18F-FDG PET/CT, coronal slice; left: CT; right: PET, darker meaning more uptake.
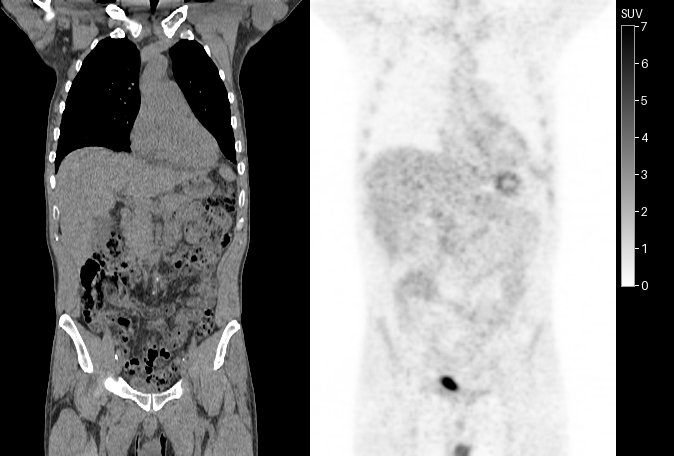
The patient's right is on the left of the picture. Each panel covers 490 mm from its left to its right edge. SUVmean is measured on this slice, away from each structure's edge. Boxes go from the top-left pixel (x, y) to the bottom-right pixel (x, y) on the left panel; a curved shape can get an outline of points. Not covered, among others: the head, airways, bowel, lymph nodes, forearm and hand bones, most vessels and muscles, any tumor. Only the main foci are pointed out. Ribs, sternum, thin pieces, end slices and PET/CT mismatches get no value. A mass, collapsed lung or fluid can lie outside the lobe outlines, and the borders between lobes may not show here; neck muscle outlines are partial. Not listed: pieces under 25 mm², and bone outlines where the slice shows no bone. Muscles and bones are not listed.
The plane lies in the middle of the trunk.
[{"structure": "bladder", "location": "(130, 377) to (155, 393)", "uptake": "peak above the display maximum of SUV 7"}, {"structure": "gallbladder", "location": "(91, 214) to (111, 250)", "uptake": "mean SUV 1.4"}, {"structure": "liver", "location": "(56, 148) to (192, 267)", "uptake": "mean SUV 1.8"}, {"structure": "lower lobe of the left lung", "location": "(218, 137) to (234, 162)"}, {"structure": "lower lobe of the right lung", "location": "outline (63, 111) (76, 114) (91, 124) (105, 129) (110, 135) (125, 141) (128, 143) (129, 151) (113, 151) (109, 147) (103, 147) (102, 145) (77, 147) (66, 153) (59, 161) (56, 172) (55, 158)", "uptake": "mean SUV 0.3"}, {"structure": "middle lobe of the right lung", "location": "(65, 103) to (139, 142)", "uptake": "mean SUV 0.4"}, {"structure": "upper lobe of the left lung", "location": "(169, 39) to (232, 142)", "uptake": "mean SUV 0.3"}, {"structure": "upper lobe of the right lung", "location": "(65, 38) to (140, 108)", "uptake": "mean SUV 0.4"}, {"structure": "pancreas", "location": "(124, 206) to (150, 247) and (159, 193) to (189, 213)", "uptake": "mean SUV 1.9"}, {"structure": "spleen", "location": "(219, 167) to (234, 181)", "uptake": "mean SUV 1.6"}, {"structure": "stomach with its contents", "location": "(182, 175) to (213, 198)", "uptake": "mean SUV 2.4"}, {"structure": "left lobe of the thyroid", "location": "(158, 0) to (165, 7)"}, {"structure": "right lobe of the thyroid", "location": "(140, 0) to (148, 7)"}, {"structure": "heart muscle", "location": "outline (178, 113) (187, 114) (213, 135) (218, 148) (218, 157) (214, 164) (210, 166) (194, 166) (189, 162) (174, 159) (169, 155) (163, 142) (164, 131) (168, 140) (185, 158) (197, 163) (208, 163) (214, 159) (215, 155) (214, 146) (204, 131) (193, 125) (182, 125) (176, 117)", "uptake": "mean SUV 1.9"}, {"structure": "right atrium", "location": "(129, 109) to (160, 157)", "uptake": "mean SUV 1.1"}, {"structure": "left ventricle", "location": "(164, 116) to (214, 162)", "uptake": "mean SUV 1.3"}, {"structure": "right ventricle", "location": "outline (161, 133) (163, 145) (168, 155) (173, 158) (172, 160) (157, 159) (155, 157) (157, 148) (161, 142)", "uptake": "mean SUV 1.3"}, {"structure": "aorta", "location": "(143, 56) to (168, 123) and (154, 272) to (156, 277)", "uptake": "mean SUV 1.0"}, {"structure": "left external iliac artery", "location": "(182, 358) to (187, 367)"}, {"structure": "right iliac artery", "location": "(115, 349) to (119, 359)"}, {"structure": "left external iliac or femoral vein", "location": "(180, 364) to (187, 378)"}, {"structure": "right external iliac vein", "location": "(115, 357) to (122, 374)"}, {"structure": "pulmonary artery", "location": "(162, 81) to (187, 113)", "uptake": "mean SUV 1.0"}]
On PET there is increased uptake at (130, 377) to (147, 389), in or next to the bladder (peak above the display maximum of SUV 7).
A focus of increased uptake lies in the region below the hip bones, near the midline, at (152, 452) to (156, 455); SUV up to 4.1 here.